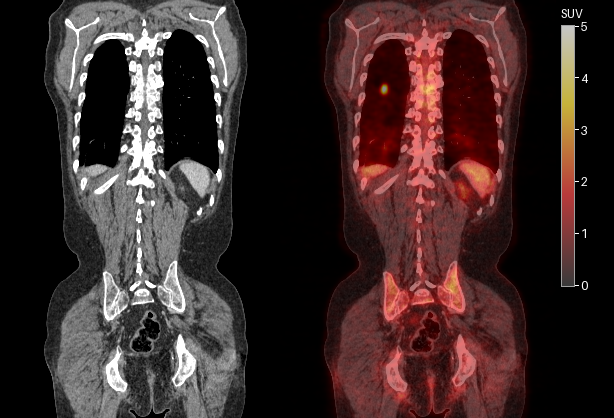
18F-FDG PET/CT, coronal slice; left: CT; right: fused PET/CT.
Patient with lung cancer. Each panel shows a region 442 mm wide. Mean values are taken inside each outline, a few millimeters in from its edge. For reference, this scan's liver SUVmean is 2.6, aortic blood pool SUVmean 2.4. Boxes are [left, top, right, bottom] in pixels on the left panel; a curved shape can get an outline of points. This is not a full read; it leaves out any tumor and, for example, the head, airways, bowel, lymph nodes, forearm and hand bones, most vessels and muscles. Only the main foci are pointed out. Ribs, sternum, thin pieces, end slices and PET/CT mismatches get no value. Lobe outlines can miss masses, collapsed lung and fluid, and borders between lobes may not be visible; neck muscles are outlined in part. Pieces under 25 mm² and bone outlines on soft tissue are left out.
The plane lies in the back part of the trunk.
[{"structure": "liver", "location": "[85, 164, 105, 175]"}, {"structure": "left lower lobe", "location": "[162, 49, 217, 170]", "uptake": "SUVmean 0.8, well below the liver"}, {"structure": "right lower lobe", "location": "[79, 62, 128, 165]", "uptake": "SUVmean 0.9, well below the liver"}, {"structure": "left upper lobe", "location": "[165, 30, 208, 73]", "uptake": "SUVmean 0.6, well below the liver"}, {"structure": "right upper lobe", "location": "[87, 40, 125, 80]", "uptake": "SUVmean 0.6, well below the liver"}, {"structure": "spleen", "location": "[180, 161, 208, 196]", "uptake": "SUVmean 2.3, similar to the liver"}, {"structure": "left deep back muscles", "location": "[142, 184, 183, 275] and [147, 12, 163, 35]", "uptake": "SUVmean 0.7"}, {"structure": "right deep back muscles", "location": "[91, 169, 135, 286] and [122, 16, 141, 38]", "uptake": "SUVmean 0.6"}, {"structure": "left gluteus maximus", "location": "[194, 281, 233, 412]", "uptake": "SUVmean 0.7"}, {"structure": "right gluteus maximus", "location": "[58, 286, 102, 417]", "uptake": "SUVmean 0.7"}, {"structure": "left gluteus medius", "location": "[178, 268, 191, 301]", "uptake": "SUVmean 0.7"}, {"structure": "left hip bone", "location": "[172, 334, 194, 385]", "uptake": "SUVmean 1.4"}, {"structure": "left ilium", "location": "[164, 261, 184, 311]", "uptake": "SUVmean 2.2"}, {"structure": "right ilium", "location": "[103, 271, 118, 320]", "uptake": "SUVmean 2.0"}, {"structure": "right ischium", "location": "[106, 349, 125, 391]", "uptake": "SUVmean 1.3"}, {"structure": "sacrum", "location": "[132, 289, 152, 303] and [116, 291, 127, 312] and [158, 286, 170, 306] and [129, 281, 139, 290] and [145, 280, 154, 286]", "uptake": "SUVmean 1.7"}, {"structure": "left scapula", "location": "outline 220,7 224,7 224,9 213,22 213,31 216,34 224,61 226,84 223,82 223,63 210,23 204,20 189,18 189,14 191,14 198,19 213,21"}, {"structure": "right scapula", "location": "outline 97,17 97,21 84,26 78,31 78,44 74,56 73,76 70,85 73,55 77,39 75,32 66,24 65,19 68,19 74,27 81,27 91,23"}, {"structure": "vertebrae (parts of 16 levels)", "location": "[142, 20, 144, 24] and [142, 29, 146, 35] and [126, 32, 132, 40] and [135, 32, 161, 46] and [133, 45, 153, 55] and [135, 64, 141, 78] and [147, 64, 155, 78] and [135, 79, 143, 93] and [145, 79, 155, 93] and [135, 96, 142, 108] and [147, 96, 155, 110] and [135, 111, 139, 120] and [148, 112, 153, 121] and [132, 124, 139, 137] and [148, 126, 154, 137] and [127, 139, 155, 166] and [149, 161, 155, 173] and [128, 162, 133, 170] and [132, 169, 148, 186] and [126, 180, 131, 183] and [149, 180, 153, 187] and [136, 188, 142, 202] and [151, 201, 153, 205] and [136, 209, 141, 221] and [137, 229, 139, 241] and [137, 247, 141, 260] and [136, 263, 141, 273]", "uptake": "SUVmean 2.0"}, {"structure": "right ribs", "location": "[93, 32, 124, 42] and [125, 47, 132, 54] and [83, 53, 92, 65] and [129, 60, 135, 72] and [81, 73, 86, 84] and [131, 74, 135, 84] and [130, 91, 134, 100] and [79, 92, 84, 105] and [126, 107, 133, 116] and [75, 112, 80, 125] and [124, 124, 131, 131] and [73, 136, 78, 149] and [121, 145, 127, 151] and [73, 159, 78, 171] and [95, 176, 115, 192] and [81, 177, 85, 188]"}, {"structure": "left ribs", "location": "[162, 32, 171, 37] and [195, 34, 207, 46] and [156, 47, 162, 55] and [208, 57, 213, 67] and [154, 61, 160, 70] and [155, 74, 163, 87] and [211, 75, 217, 87] and [214, 92, 219, 105] and [156, 92, 158, 100] and [155, 107, 160, 118] and [216, 114, 221, 123] and [155, 125, 161, 132] and [218, 139, 222, 151] and [157, 146, 161, 151] and [216, 169, 219, 181] and [159, 170, 164, 178] and [209, 195, 212, 204] and [197, 207, 201, 213]"}]
Focal uptake in the right lung field, in or next to the right lower lobe, at [101, 85, 106, 92]: peak above SUV 5, the top of the scale.